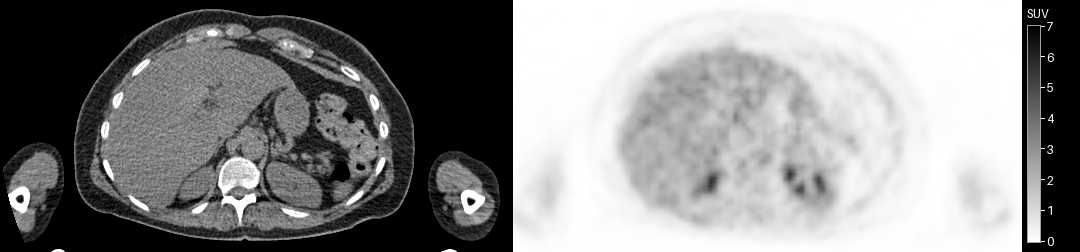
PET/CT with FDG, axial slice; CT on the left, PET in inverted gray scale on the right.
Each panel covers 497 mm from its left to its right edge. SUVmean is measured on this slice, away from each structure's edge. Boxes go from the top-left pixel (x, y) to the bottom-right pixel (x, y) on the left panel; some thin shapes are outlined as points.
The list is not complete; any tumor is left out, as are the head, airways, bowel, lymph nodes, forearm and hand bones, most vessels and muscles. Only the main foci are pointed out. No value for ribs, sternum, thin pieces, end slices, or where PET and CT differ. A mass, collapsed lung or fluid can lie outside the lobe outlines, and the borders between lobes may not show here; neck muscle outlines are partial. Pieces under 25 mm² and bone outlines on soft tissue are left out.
The slice passes through the abdomen.
Outlined structures:
- Left adrenal gland: (271, 147) to (285, 155)
- Right adrenal gland: (215, 138) to (225, 154)
- Left kidney: (266, 161) to (322, 206); SUVmean about 3.2, above the liver
- Right kidney: (180, 167) to (213, 200); SUVmean about 3.9, above the liver
- Liver: (107, 44) to (294, 206); SUVmean about 2.2
- Pancreas: (321, 156) to (328, 166)
- Spleen: (334, 182) to (351, 198)
- Stomach: (274, 87) to (308, 135); SUVmean about 1.9, similar to the liver
- Aorta: (241, 135) to (265, 158); SUVmean about 1.8, below the liver
- Inferior vena cava: (218, 126) to (234, 137)
- Portal and splenic vein: (200, 107) to (207, 112)
- Left deep back muscles: (246, 204) to (294, 228); SUVmean about 1.1
- Right deep back muscles: (188, 207) to (234, 228); SUVmean about 1.2
- Left humerus: (461, 190) to (484, 213); SUVmean about 0.7
- Right humerus: (9, 186) to (29, 213); SUVmean about 0.6
- Vertebra: (218, 158) to (259, 191) and outline (251, 195) (254, 196) (254, 201) (243, 207) (240, 223) (237, 209) (228, 201) (223, 203) (224, 196) (231, 196) (240, 201) (244, 196); SUVmean about 1.6
- Right ribs: (134, 59) to (150, 74) and (114, 92) to (122, 106) and (101, 121) to (108, 137) and (103, 159) to (113, 178) and (129, 195) to (146, 209) and (192, 204) to (206, 212)
- Left ribs: (341, 66) to (357, 78) and (369, 95) to (377, 108) and (380, 122) to (387, 135) and (377, 158) to (384, 174) and (348, 190) to (362, 203) and (283, 209) to (307, 217)
On PET there is increased uptake at (273, 168) to (281, 180), (283, 185) to (290, 193) and (302, 176) to (310, 191), in or next to the left kidney (brightest of these: peak SUV 5.6 in this picture). On PET there is increased uptake at (192, 174) to (203, 191), in or next to the right kidney (peak SUV 5.7 in this picture).